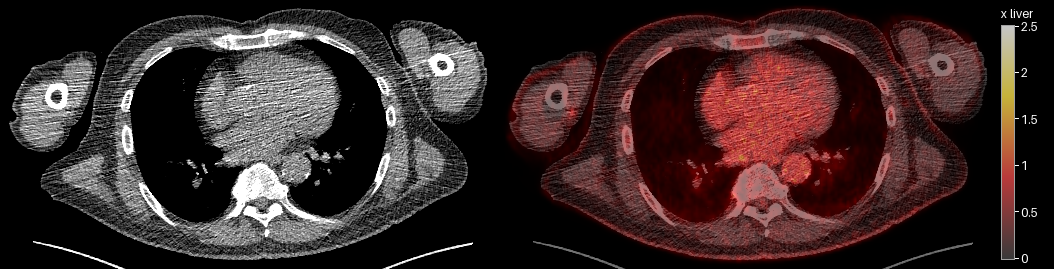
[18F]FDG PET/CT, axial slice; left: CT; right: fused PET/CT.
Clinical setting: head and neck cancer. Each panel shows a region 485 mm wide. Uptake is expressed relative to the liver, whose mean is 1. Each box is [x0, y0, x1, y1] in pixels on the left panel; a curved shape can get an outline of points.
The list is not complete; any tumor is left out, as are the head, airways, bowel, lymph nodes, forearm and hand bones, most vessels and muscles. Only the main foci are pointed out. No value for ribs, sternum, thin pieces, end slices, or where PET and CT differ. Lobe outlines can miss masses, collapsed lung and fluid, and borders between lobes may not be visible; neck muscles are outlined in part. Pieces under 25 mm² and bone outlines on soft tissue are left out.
Thoracic level.
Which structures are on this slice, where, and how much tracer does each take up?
| Structure | Location | Uptake |
|---|---|---|
| left lower lobe | [289, 132, 383, 215] | mean uptake 0.3 times the liver's |
| right lower lobe | [138, 139, 240, 221] | mean uptake 0.3 times the liver's |
| right middle lobe | [130, 52, 217, 157] | mean uptake 0.2 times the liver's |
| left upper lobe | [298, 41, 383, 140] | mean uptake 0.2 times the liver's |
| right upper lobe | [180, 49, 217, 55] | - |
| myocardium | outline 305,63 319,63 329,69 338,91 332,122 322,132 308,136 299,133 297,128 312,125 322,116 328,99 325,80 315,71 309,71 281,95 268,93 269,86 286,72 | mean uptake 0.5 times the liver's |
| left atrium | [225, 111, 295, 159] | mean uptake 0.9 times the liver's |
| right atrium | [200, 76, 230, 127] | mean uptake 0.8 times the liver's |
| left ventricle | [263, 72, 327, 127] | mean uptake 0.8 times the liver's |
| right ventricle | [236, 52, 302, 88] | mean uptake 0.7 times the liver's |
| aorta | [228, 87, 260, 117] and [279, 155, 309, 184] | mean uptake 0.9 times the liver's |
| left deep back muscles | [271, 216, 313, 239] | mean uptake 0.3 times the liver's |
| right deep back muscles | [216, 219, 259, 241] | mean uptake 0.3 times the liver's |
| left humerus | [429, 54, 453, 76] | mean uptake 0.2 times the liver's |
| right humerus | [45, 83, 67, 109] | mean uptake 0.2 times the liver's |
| sternum | [229, 31, 269, 49] | - |
| vertebrae (parts of two levels) | [243, 165, 279, 199] and [269, 203, 279, 210] and [246, 207, 255, 210] and [245, 209, 281, 225] | mean uptake 0.5 times the liver's |
| right ribs | [146, 48, 171, 66] and [122, 89, 132, 109] and [122, 125, 132, 153] and [139, 181, 173, 223] and [226, 194, 244, 218] | - |
| left ribs | [327, 39, 351, 52] and [377, 77, 388, 93] and [387, 106, 394, 124] and [374, 153, 389, 190] and outline 285,187 286,198 296,209 320,219 332,218 335,221 310,220 291,212 280,200 | - |